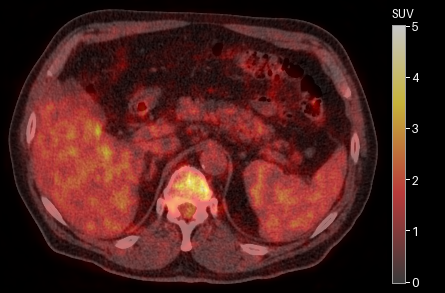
FDG PET/CT, transverse slice; PET fused with CT.
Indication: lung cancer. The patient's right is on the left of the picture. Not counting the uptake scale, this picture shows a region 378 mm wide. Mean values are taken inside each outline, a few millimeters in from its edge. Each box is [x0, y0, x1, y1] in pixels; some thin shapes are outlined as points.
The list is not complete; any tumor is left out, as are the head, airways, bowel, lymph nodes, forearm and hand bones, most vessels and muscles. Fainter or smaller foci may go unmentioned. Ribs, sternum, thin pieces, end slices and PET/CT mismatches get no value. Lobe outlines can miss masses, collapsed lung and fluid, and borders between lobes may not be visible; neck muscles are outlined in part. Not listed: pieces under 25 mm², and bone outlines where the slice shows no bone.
The slice passes through the abdomen.
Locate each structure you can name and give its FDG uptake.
Right adrenal gland: [144, 155, 161, 180]. Gallbladder [64, 78, 104, 126]: SUVmean about 1.3. The liver is at [34, 81, 180, 237], SUVmean about 1.9. The pancreas is at [178, 98, 272, 140], SUVmean about 1.3. The spleen is at [244, 144, 346, 240], SUVmean about 1.8. Stomach at [136, 85, 163, 103]. The aorta is at [201, 147, 226, 175], SUVmean about 1.3. Inferior vena cava, [148, 139, 175, 152], SUVmean about 1.4. Portal and splenic vein, [128, 124, 170, 141] and [267, 150, 289, 164], SUVmean about 1.2. The left deep back muscles are at [193, 230, 249, 268], SUVmean about 0.7. The right deep back muscles are at [117, 227, 180, 265], SUVmean about 0.9. Vertebrae (parts of two levels) [164, 167, 210, 217] and outline 171,219 183,221 185,224 196,219 203,219 201,223 190,230 190,248 186,251 182,249 184,235 181,227: SUVmean about 2.6. Right ribs at [27, 113, 35, 144] and [42, 198, 66, 225] and [157, 199, 164, 212] and [116, 236, 138, 248]. Left ribs: [344, 89, 350, 97] and [351, 133, 358, 163] and [209, 199, 216, 213] and [310, 213, 335, 237] and [241, 244, 266, 254].